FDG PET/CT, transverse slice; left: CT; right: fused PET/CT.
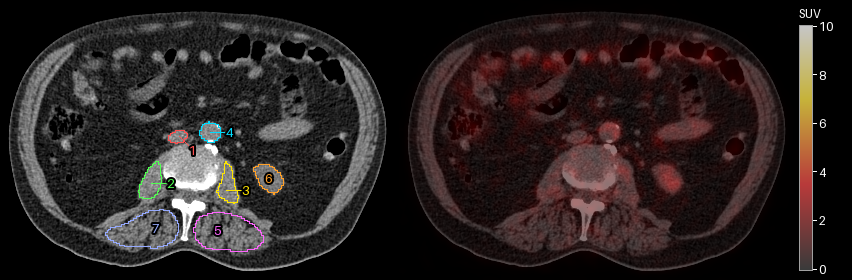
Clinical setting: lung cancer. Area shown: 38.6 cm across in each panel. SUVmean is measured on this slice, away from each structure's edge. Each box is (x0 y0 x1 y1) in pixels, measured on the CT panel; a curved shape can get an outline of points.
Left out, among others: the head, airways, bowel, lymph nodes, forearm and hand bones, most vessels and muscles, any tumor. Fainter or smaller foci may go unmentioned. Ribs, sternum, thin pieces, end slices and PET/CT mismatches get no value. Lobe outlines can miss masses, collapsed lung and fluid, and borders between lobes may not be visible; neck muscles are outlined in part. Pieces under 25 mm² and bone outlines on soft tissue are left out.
Abdominal level.
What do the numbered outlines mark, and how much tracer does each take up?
1: inferior vena cava
2: right psoas, SUVmean about 1.0
3: left psoas, SUVmean about 1.0
4: aorta, SUVmean about 1.5
5: left deep back muscles, SUVmean about 0.7
6: left kidney, SUVmean about 2.1
7: right deep back muscles, SUVmean about 0.6
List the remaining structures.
Vertebrae (parts of two levels): (207 144 217 152) and (164 172 214 189) and outline 173,199 181,199 185,204 191,204 193,201 204,204 203,209 200,211 198,209 192,215 187,227 186,240 181,239 184,229 182,212 172,205